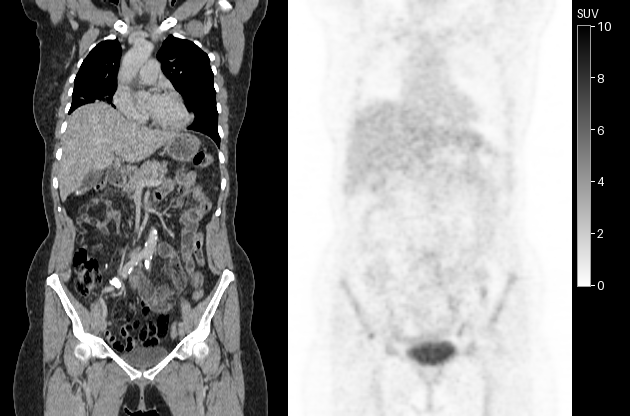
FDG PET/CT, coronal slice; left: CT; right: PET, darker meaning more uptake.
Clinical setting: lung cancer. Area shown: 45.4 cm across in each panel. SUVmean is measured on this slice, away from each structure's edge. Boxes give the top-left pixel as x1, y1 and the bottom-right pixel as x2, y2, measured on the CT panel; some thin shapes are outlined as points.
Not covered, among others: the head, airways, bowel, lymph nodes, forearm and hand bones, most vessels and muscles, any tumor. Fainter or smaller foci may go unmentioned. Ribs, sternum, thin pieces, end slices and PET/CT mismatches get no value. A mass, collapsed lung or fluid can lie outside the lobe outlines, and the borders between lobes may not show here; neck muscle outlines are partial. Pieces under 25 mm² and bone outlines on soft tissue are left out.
The plane lies in the middle of the trunk.
On this slice:
Urinary bladder: x1=123 y1=347 x2=166 y2=366; peak SUV 7.4 in this picture
Gallbladder: x1=76 y1=169 x2=102 y2=194; SUVmean 1.9
Liver: x1=58 y1=103 x2=177 y2=201; SUVmean 2.3
Left lower lobe: x1=187 y1=109 x2=219 y2=147; SUVmean 0.4
Right middle lobe: x1=70 y1=86 x2=116 y2=110; SUVmean 0.5
Left upper lobe: x1=157 y1=36 x2=215 y2=115; SUVmean 0.5
Right upper lobe: x1=74 y1=39 x2=120 y2=89; SUVmean 0.5
Pancreas: x1=123 y1=159 x2=166 y2=192; SUVmean 1.6
Stomach: x1=166 y1=133 x2=199 y2=160; SUVmean 2.0
Myocardium: outline 164,92 176,92 179,94 191,114 190,123 180,130 159,128 153,125 149,117 150,112 159,122 167,126 177,126 183,121 184,114 180,105 174,98 162,95; SUVmean 1.4
Left atrium: x1=148 y1=94 x2=158 y2=108
Right atrium: x1=112 y1=90 x2=144 y2=121; SUVmean 1.9
Left ventricle: x1=149 y1=96 x2=183 y2=125; SUVmean 1.8
Aorta: x1=120 y1=41 x2=152 y2=81 and x1=144 y1=227 x2=156 y2=252; SUVmean 1.6
Left common iliac artery: x1=145 y1=253 x2=151 y2=271
Left external iliac artery: x1=178 y1=322 x2=182 y2=327
Right iliac artery: outline 140,251 144,251 145,253 143,258 139,259 132,266 132,269 124,278 122,276 123,266 128,260 133,259 and x1=103 y1=300 x2=107 y2=318 and x1=110 y1=292 x2=114 y2=299; SUVmean 1.6
Left external iliac or femoral vein: x1=178 y1=326 x2=184 y2=336
Right external iliac vein: x1=100 y1=320 x2=105 y2=331
Inferior vena cava: x1=131 y1=249 x2=138 y2=254
Portal and splenic vein: x1=137 y1=178 x2=160 y2=186 and x1=115 y1=150 x2=119 y2=153
Pulmonary artery: x1=139 y1=60 x2=158 y2=83; SUVmean 1.6
Left gluteus medius: x1=224 y1=283 x2=237 y2=338; SUVmean 0.8
Right gluteus medius: x1=42 y1=298 x2=55 y2=348; SUVmean 0.9
Left gluteus minimus: x1=213 y1=296 x2=227 y2=344; SUVmean 0.8
Right gluteus minimus: x1=53 y1=290 x2=67 y2=346; SUVmean 0.8
Left iliopsoas: outline 218,279 216,291 195,327 191,331 185,331 181,316 181,302 183,300 190,307 194,307 205,299 and x1=201 y1=352 x2=218 y2=376; SUVmean 0.9
Right iliopsoas: x1=68 y1=294 x2=100 y2=333 and x1=67 y1=360 x2=83 y2=378; SUVmean 0.9
Left hip bone: outline 224,270 231,272 233,278 227,283 219,296 208,322 207,334 200,336 193,343 190,355 183,359 172,357 152,379 145,378 144,371 161,362 186,335 193,332 199,325 206,307 211,303 217,291; SUVmean 1.9
Right hip bone: outline 51,274 57,275 64,295 69,300 79,319 83,333 95,335 102,339 118,358 139,371 139,378 131,379 128,373 108,355 106,357 92,355 92,350 75,336 72,320 68,313 65,312 65,307 56,290 50,284 47,284 47,277; SUVmean 1.8
Left clavicle: x1=160 y1=17 x2=175 y2=29
Right clavicle: x1=114 y1=21 x2=126 y2=33; SUVmean 1.1
Left femur: x1=193 y1=341 x2=207 y2=357
Right femur: x1=75 y1=341 x2=90 y2=359
Left humerus: x1=219 y1=0 x2=229 y2=10
Right ribs: x1=104 y1=36 x2=114 y2=38 and x1=89 y1=45 x2=94 y2=50 and x1=77 y1=60 x2=81 y2=66 and x1=70 y1=75 x2=74 y2=81 and x1=68 y1=88 x2=71 y2=95 and x1=65 y1=103 x2=69 y2=111 and x1=61 y1=122 x2=66 y2=132 and x1=56 y1=150 x2=60 y2=158 and x1=53 y1=176 x2=56 y2=186
Left ribs: x1=173 y1=32 x2=185 y2=38 and x1=194 y1=41 x2=200 y2=46 and x1=208 y1=52 x2=213 y2=61 and x1=211 y1=66 x2=215 y2=74 and x1=213 y1=84 x2=217 y2=91 and x1=216 y1=103 x2=219 y2=111 and x1=218 y1=126 x2=222 y2=138 and x1=219 y1=152 x2=223 y2=162 and x1=222 y1=178 x2=224 y2=188 and x1=216 y1=208 x2=219 y2=214